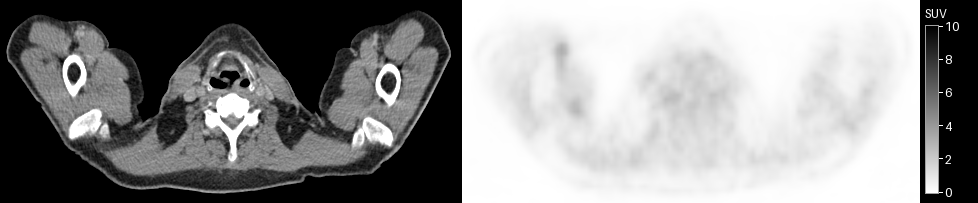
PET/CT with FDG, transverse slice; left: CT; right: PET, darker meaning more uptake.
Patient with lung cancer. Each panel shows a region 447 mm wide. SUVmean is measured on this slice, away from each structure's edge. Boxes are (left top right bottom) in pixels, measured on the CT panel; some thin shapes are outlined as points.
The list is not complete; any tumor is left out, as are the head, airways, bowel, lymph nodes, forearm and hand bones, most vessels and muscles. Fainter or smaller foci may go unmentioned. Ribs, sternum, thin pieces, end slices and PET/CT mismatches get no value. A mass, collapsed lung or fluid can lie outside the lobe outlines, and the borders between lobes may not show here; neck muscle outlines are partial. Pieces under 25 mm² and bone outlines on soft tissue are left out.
Level of the middle cervical spine.
Anatomy and uptake:
- Left paraspinal muscles (part): (241 141 259 160)
- Right paraspinal muscles (part): (198 142 220 160)
- Left clavicle: (353 129 364 144)
- Left humerus: (376 63 399 104); mean SUV 0.5
- Right humerus: (63 53 85 95); mean SUV 0.8
- Left scapula: (362 118 391 144); mean SUV 1.1
- Right scapula: (70 110 100 137); mean SUV 1.0
- Cervical vertebrae (parts of two levels): (218 94 243 110) and outline 244,101 248,102 246,114 259,110 257,123 246,124 237,134 236,158 230,160 229,136 219,124 209,126 204,111 217,114 217,102 227,111 232,111
A focus of increased uptake lies in the right arm or shoulder, at (96 45 102 55); SUV up to 3.2 here.